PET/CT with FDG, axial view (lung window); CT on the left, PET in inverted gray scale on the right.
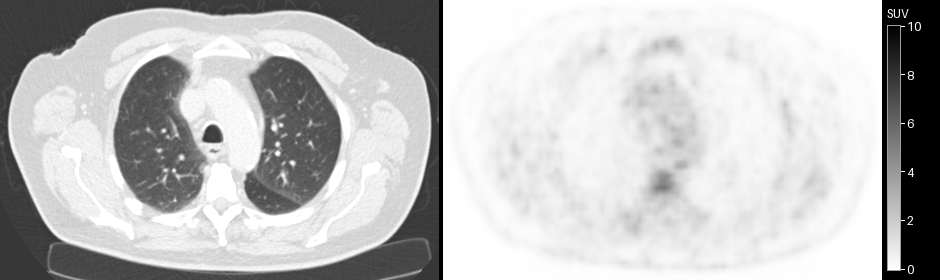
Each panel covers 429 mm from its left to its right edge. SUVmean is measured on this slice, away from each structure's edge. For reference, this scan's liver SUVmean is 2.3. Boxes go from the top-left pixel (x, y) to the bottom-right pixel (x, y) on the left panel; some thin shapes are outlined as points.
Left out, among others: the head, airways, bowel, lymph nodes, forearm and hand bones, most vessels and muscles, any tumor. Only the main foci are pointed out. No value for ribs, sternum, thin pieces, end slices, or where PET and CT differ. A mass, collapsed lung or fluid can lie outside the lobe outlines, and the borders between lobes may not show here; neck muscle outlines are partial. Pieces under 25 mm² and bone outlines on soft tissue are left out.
Thoracic level.
Left lower lobe (244, 175) to (303, 214): SUVmean 0.5, well below the liver. The left upper lobe is at (247, 56) to (340, 203), SUVmean 0.4, well below the liver. The right upper lobe is at (113, 56) to (206, 212), SUVmean 0.5, well below the liver. The aorta is at (207, 81) to (260, 171), SUVmean 1.8, below the liver. Left deep back muscles (227, 219) to (257, 243): SUVmean 0.9. Right deep back muscles (184, 219) to (215, 240): SUVmean 1.3. Left scapula, outline (373, 162) (377, 162) (379, 168) (365, 178) (363, 191) (356, 202) (331, 222) (323, 241) (308, 245) (312, 236) (356, 198) (361, 190) (362, 169), SUVmean 1.1. The right scapula is at outline (65, 146) (80, 151) (80, 180) (106, 211) (131, 226) (132, 237) (118, 227) (91, 219) (99, 214) (99, 209) (77, 180) (75, 161) (62, 152), SUVmean 1.0. Sternum at (195, 36) to (248, 57). Vertebrae (parts of two levels), (207, 166) to (235, 200) and (207, 206) to (215, 212) and (225, 206) to (238, 212) and outline (205, 207) (219, 217) (239, 207) (239, 212) (222, 230) (224, 240) (222, 245) (219, 243) (219, 232) (204, 212) and (188, 220) to (196, 226) and (245, 220) to (255, 228), SUVmean 3.8. Right ribs at (127, 45) to (169, 80) and (110, 158) to (121, 188) and (127, 199) to (140, 214) and outline (199, 206) (191, 217) (180, 225) (153, 219) (159, 216) (183, 213). Left ribs: (275, 45) to (300, 60) and (336, 99) to (349, 140) and (324, 162) to (343, 197) and (242, 206) to (311, 225).